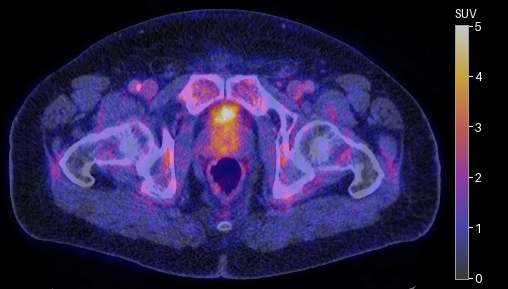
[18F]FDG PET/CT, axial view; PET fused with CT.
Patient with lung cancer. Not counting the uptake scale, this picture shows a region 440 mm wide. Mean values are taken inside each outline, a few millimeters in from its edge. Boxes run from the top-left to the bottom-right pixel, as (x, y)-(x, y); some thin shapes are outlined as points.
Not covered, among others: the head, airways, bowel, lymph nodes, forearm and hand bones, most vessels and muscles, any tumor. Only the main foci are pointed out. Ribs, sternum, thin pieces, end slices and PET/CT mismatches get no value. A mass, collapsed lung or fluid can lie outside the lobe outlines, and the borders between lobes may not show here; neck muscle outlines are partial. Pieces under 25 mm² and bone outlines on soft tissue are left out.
The slice passes through the pelvis.
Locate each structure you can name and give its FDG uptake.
| Structure | Location | Uptake |
|---|---|---|
| urinary bladder | (206, 106)-(241, 124) | peak over SUV 5, where the scale ends |
| left femoral artery | (305, 81)-(314, 92) | - |
| right femoral artery | (128, 80)-(140, 91) | - |
| left femoral vein | (286, 81)-(304, 99) | SUVmean about 1.7 |
| right femoral vein | (141, 80)-(156, 95) | - |
| left gluteus maximus | (246, 195)-(388, 249) | SUVmean about 0.8 |
| right gluteus maximus | (58, 186)-(199, 246) | SUVmean about 0.8 |
| left iliopsoas | (315, 90)-(357, 134) | SUVmean about 1.1 |
| right iliopsoas | (97, 93)-(133, 120) | SUVmean about 1.0 |
| left acetabulum, ischium and pubic bone | outline (235, 75) (256, 76) (260, 86) (275, 101) (296, 115) (288, 133) (288, 146) (294, 147) (297, 154) (313, 167) (314, 175) (293, 196) (275, 199) (272, 192) (280, 115) (274, 108) (269, 108) (265, 114) (252, 114) (229, 100) (226, 81) | SUVmean about 1.6 |
| right acetabulum and ischium | (137, 129)-(176, 199) | SUVmean about 1.5 |
| right pubic bone | (180, 75)-(224, 114) | SUVmean about 2.0 |
| coccyx or lowest sacrum | (217, 221)-(230, 229) | - |
| left femur | (293, 119)-(383, 197) | SUVmean about 0.9 |
| right femur | (60, 120)-(155, 186) | SUVmean about 1.0 |